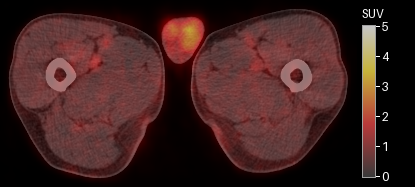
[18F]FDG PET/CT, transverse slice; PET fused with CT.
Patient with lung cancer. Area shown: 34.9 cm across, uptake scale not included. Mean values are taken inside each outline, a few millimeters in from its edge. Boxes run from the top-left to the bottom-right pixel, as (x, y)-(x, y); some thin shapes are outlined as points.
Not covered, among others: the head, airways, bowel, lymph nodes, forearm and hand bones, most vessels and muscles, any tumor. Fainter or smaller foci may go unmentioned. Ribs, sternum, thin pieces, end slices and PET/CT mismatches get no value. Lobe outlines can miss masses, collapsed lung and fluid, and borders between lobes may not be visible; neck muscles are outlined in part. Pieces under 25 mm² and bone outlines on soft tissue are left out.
Level of the upper thighs, below the pelvic bones.
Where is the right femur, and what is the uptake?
At (45, 58)-(75, 91); mean SUV 0.7.
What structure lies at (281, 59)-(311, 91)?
Left femur, mean SUV 0.7.
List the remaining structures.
Right gluteus maximus: (46, 113)-(113, 161); mean SUV 0.6
Left gluteus maximus: (253, 113)-(304, 149); mean SUV 0.6